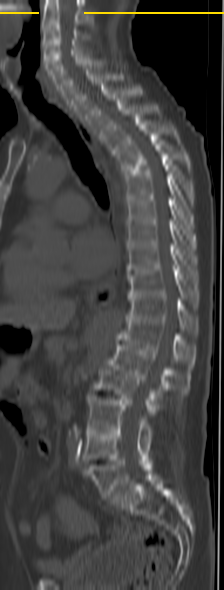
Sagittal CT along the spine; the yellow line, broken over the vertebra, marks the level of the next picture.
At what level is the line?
The line crosses the C2 vertebral body.
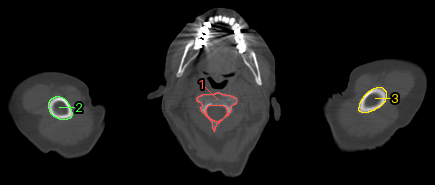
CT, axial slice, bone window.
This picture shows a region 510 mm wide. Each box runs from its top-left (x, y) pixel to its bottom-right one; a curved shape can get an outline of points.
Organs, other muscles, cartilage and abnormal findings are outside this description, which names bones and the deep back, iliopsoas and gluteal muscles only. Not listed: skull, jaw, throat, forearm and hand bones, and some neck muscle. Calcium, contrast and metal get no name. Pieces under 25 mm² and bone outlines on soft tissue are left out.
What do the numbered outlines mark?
1: C2 vertebra
2: right humerus
3: left humerus